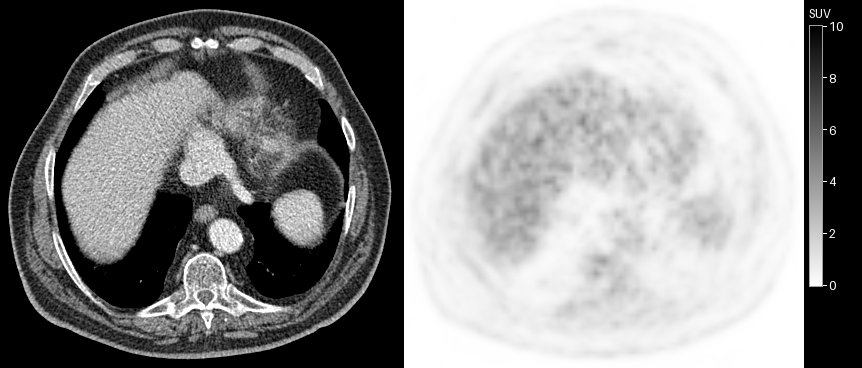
[18F]FDG PET/CT, axial view; left: CT; right: PET, darker meaning more uptake.
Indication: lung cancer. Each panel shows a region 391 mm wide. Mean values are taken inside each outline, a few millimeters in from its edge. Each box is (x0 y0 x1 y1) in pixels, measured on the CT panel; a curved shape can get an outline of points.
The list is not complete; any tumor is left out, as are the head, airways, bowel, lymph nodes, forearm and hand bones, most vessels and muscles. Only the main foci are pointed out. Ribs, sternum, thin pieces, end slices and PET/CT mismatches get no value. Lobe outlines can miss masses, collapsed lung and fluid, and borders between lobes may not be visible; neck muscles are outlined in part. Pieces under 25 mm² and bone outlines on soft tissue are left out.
Lower chest and upper abdomen.
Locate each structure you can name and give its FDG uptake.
Structures:
- Liver: (62 73 213 256); mean SUV 2.9
- Lower lobe of the left lung: (239 203 341 298) and (342 168 347 181); mean SUV 0.6
- Lower lobe of the right lung: outline 63,147 70,147 59,176 59,198 75,247 82,260 91,266 112,265 132,250 144,232 160,193 190,200 189,221 176,242 161,292 152,303 136,307 108,303 88,286 74,266 60,233 54,192 56,159; mean SUV 0.5
- Middle lobe of the right lung: outline 97,86 102,93 99,106 72,146 62,147 74,117
- Upper lobe of the left lung: (319 100 347 167); mean SUV 0.4
- Spleen: (274 190 321 241); mean SUV 2.1
- Heart muscle: (237 117 293 182); mean SUV 2.1
- Right atrium: (184 131 219 178); mean SUV 2.3
- Right ventricle: (200 96 269 146); mean SUV 2.1
- Aorta: (208 219 243 253); mean SUV 1.8
- IVC: (179 162 209 186)
- Left paraspinal muscles: (213 313 267 332); mean SUV 1.1
- Right paraspinal muscles: (145 314 201 335); mean SUV 1.0
- Vertebrae (parts of two levels): (171 255 239 317) and (201 311 213 327); mean SUV 1.9
- Right ribs: (74 79 98 112) and (45 153 55 195) and outline 54,234 61,240 67,258 82,286 96,302 101,304 96,303 83,292 71,278 57,252 and (140 299 173 316)
- Left ribs: (307 61 323 89) and (342 119 355 149) and (345 187 353 233) and outline 229,285 242,294 276,309 264,312 246,310 238,300 228,295